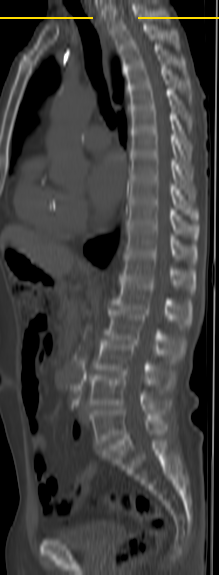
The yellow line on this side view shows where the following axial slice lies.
Level: T1.
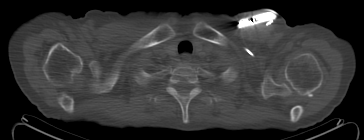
Transverse CT slice, bone window.
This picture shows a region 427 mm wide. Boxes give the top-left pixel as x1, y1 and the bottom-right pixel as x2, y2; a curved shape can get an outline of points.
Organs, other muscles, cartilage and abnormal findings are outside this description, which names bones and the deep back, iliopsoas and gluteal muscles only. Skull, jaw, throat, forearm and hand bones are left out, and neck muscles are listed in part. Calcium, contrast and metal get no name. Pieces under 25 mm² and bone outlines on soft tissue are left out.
| Structure | Location |
|---|---|
| T1 | x1=169 y1=66 x2=198 y2=83 and outline 167,87 174,89 180,95 188,94 195,88 200,89 187,105 186,122 183,121 180,104 166,90 |
| part of T2 | x1=202 y1=97 x2=211 y2=104 and x1=154 y1=96 x2=162 y2=102 |
| left rib 1 | x1=220 y1=68 x2=235 y2=82 |
| right rib 1 | x1=135 y1=71 x2=155 y2=85 |
| left clavicle | x1=194 y1=24 x2=228 y2=45 |
| right clavicle | x1=133 y1=25 x2=173 y2=49 and x1=89 y1=71 x2=118 y2=93 |
| left humerus | x1=285 y1=53 x2=322 y2=96 |
| right humerus | x1=43 y1=43 x2=82 y2=86 |
| left scapula | x1=261 y1=76 x2=293 y2=98 and x1=290 y1=105 x2=303 y2=121 |
| right scapula | x1=58 y1=93 x2=73 y2=111 and x1=91 y1=62 x2=99 y2=74 |
| left paraspinal muscles | x1=189 y1=99 x2=210 y2=118 |
| right paraspinal muscles | x1=155 y1=96 x2=178 y2=116 |